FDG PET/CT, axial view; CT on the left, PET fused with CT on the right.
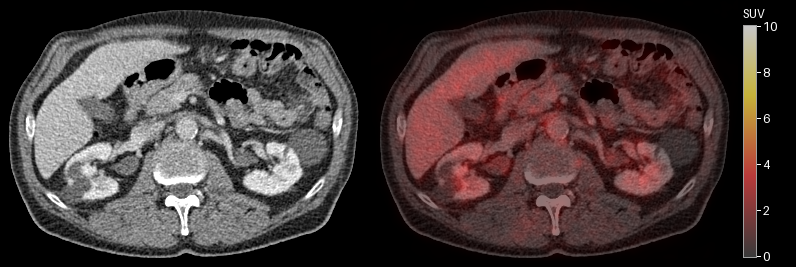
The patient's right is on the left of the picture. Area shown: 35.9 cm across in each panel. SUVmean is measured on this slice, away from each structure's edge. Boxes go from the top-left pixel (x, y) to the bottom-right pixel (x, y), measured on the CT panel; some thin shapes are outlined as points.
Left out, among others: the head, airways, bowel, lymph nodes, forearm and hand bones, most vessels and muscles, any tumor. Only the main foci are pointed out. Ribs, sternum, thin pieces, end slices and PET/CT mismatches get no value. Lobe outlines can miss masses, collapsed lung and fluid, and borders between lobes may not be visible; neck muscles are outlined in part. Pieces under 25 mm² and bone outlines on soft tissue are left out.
The slice passes through the abdomen.
| Structure | Location | Uptake |
|---|---|---|
| gallbladder | (78, 97) to (110, 116) | SUVmean about 1.1 |
| left kidney | (243, 141) to (302, 194) | SUVmean about 1.7 |
| right kidney | (64, 143) to (117, 199) | SUVmean about 1.9 |
| liver | outline (143, 40) (168, 41) (183, 51) (147, 60) (139, 70) (126, 74) (105, 97) (80, 97) (77, 103) (93, 123) (91, 136) (53, 173) (44, 177) (35, 162) (34, 142) (37, 115) (44, 98) (101, 46) | SUVmean about 2.0 |
| pancreas | (146, 74) to (199, 114) | SUVmean about 1.5 |
| stomach | (134, 55) to (180, 88) and (200, 49) to (213, 59) | SUVmean about 0.7 |
| aorta | (175, 117) to (197, 139) | SUVmean about 1.6 |
| inferior vena cava | (132, 121) to (162, 140) | SUVmean about 1.5 |
| portal and splenic vein | (175, 92) to (185, 100) | - |
| left deep back muscles | (191, 200) to (263, 242) | SUVmean about 0.7 |
| right deep back muscles | (92, 206) to (177, 244) | SUVmean about 0.8 |
| left psoas | (207, 155) to (231, 190) | SUVmean about 0.9 |
| right psoas | (134, 161) to (153, 193) | SUVmean about 1.1 |
| vertebra | (157, 177) to (197, 184) and outline (191, 195) (197, 198) (199, 204) (191, 205) (186, 211) (186, 234) (183, 234) (180, 214) (173, 205) (166, 205) (166, 198) (176, 197) (183, 200) | SUVmean about 1.1 |
| right ribs | (26, 117) to (34, 136) and (47, 192) to (65, 207) | - |
| left ribs | (332, 118) to (340, 131) and (308, 177) to (323, 196) | - |